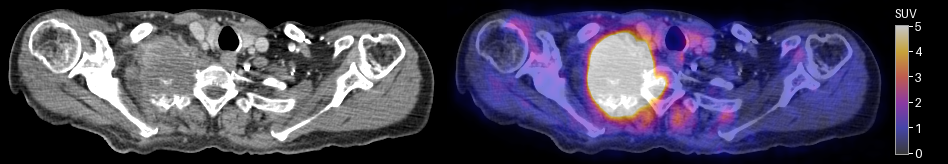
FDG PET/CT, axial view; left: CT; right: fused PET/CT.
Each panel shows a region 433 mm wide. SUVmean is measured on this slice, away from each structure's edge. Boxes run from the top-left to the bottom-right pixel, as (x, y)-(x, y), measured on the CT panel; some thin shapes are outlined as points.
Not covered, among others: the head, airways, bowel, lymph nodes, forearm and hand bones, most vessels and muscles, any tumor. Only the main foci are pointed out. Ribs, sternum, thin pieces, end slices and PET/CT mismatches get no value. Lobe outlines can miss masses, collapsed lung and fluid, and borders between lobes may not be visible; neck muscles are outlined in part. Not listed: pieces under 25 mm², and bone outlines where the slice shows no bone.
Level of the thoracic inlet.
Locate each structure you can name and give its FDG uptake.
Anatomy and uptake:
- Left thyroid lobe: (240, 32)-(254, 48)
- Right thyroid lobe: (206, 24)-(218, 47)
- Left deep back muscles: (217, 105)-(247, 132); SUVmean 2.3
- Right deep back muscles: (179, 109)-(204, 127)
- Left clavicle: (284, 24)-(307, 42)
- Right clavicle: (130, 23)-(152, 42); SUVmean 1.6
- Left humerus: (356, 33)-(405, 80); SUVmean 0.6
- Right humerus: (29, 19)-(81, 72); SUVmean 0.6
- Left scapula: outline (353, 62) (372, 81) (368, 89) (351, 89) (336, 107) (324, 110) (283, 139) (273, 134) (322, 110) (332, 98) (335, 76) (346, 71) and (334, 36)-(352, 56); SUVmean 1.0
- Right scapula: outline (92, 31) (100, 32) (111, 50) (114, 64) (109, 73) (118, 81) (121, 102) (132, 115) (155, 129) (149, 136) (140, 133) (114, 106) (93, 93) (81, 74) (68, 75) (83, 52) (95, 50) (96, 43) (90, 35); SUVmean 1.3
- Vertebrae (parts of two levels): (194, 67)-(238, 117) and (177, 96)-(189, 107) and (237, 98)-(250, 111)
- Right rib: (163, 96)-(189, 107)
- Left ribs: (232, 72)-(245, 80) and (264, 78)-(284, 88) and (248, 93)-(293, 111)
Increased uptake in the lower neck, right of the midline, next to the spine and the right deep back muscles covers (140, 30)-(219, 119) (peak above SUV 5, the top of the scale).